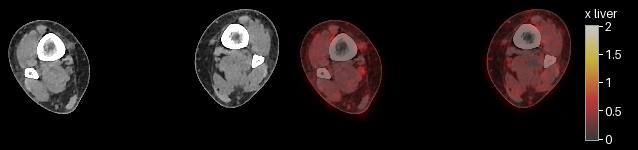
[18F]FDG PET/CT, axial slice; left: CT; right: fused PET/CT.
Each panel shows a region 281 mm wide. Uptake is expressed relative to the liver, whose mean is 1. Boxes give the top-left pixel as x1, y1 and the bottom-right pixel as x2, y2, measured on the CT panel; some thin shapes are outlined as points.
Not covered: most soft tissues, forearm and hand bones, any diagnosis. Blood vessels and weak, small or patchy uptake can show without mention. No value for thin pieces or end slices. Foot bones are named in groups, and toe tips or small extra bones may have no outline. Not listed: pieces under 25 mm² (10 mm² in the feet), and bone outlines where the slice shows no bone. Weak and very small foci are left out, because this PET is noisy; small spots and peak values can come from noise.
The slice passes through the lower legs.
[{"structure": "left fibula", "location": "x1=251 y1=54 x2=264 y2=67"}, {"structure": "right fibula", "location": "x1=24 y1=68 x2=38 y2=79"}, {"structure": "left tibia", "location": "x1=222 y1=24 x2=249 y2=49", "uptake": "about 0.1 x liver"}, {"structure": "right tibia", "location": "x1=36 y1=33 x2=64 y2=61", "uptake": "about 0.1 x liver"}]